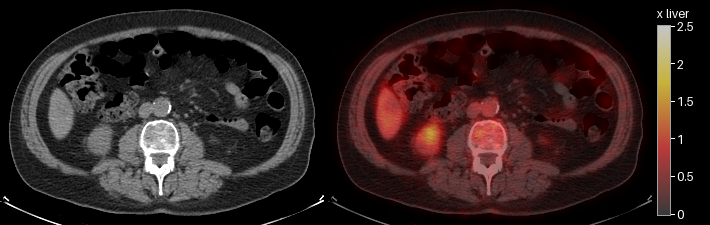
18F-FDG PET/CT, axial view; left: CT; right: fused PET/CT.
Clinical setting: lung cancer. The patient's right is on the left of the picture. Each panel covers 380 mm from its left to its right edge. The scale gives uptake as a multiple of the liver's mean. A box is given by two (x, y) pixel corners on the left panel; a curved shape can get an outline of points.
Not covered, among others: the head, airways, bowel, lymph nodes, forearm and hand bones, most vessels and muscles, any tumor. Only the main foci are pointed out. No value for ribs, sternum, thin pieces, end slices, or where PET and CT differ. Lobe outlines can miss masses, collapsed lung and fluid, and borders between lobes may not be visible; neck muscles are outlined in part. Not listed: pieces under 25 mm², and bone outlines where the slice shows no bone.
Abdominal level.
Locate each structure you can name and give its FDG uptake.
Right kidney, (86, 126)-(111, 154), mean uptake 1.2 times the liver's. Liver, (48, 89)-(74, 139), here 0.9 times the whole liver's mean. Aorta, (153, 98)-(170, 116), mean uptake 0.7 times the liver's. Inferior vena cava: (139, 103)-(152, 117). Left deep back muscles (165, 168)-(216, 200): mean uptake 0.3 times the liver's. The right deep back muscles are at (102, 172)-(156, 200), mean uptake 0.3 times the liver's. The left psoas is at (180, 125)-(202, 159), mean uptake 0.3 times the liver's. Right psoas, (119, 127)-(137, 161), mean uptake 0.3 times the liver's. Vertebrae (parts of two levels), (140, 120)-(178, 171) and outline (151, 165) (158, 168) (167, 165) (169, 168) (169, 171) (163, 176) (161, 181) (161, 194) (159, 193) (157, 176) (149, 170), mean uptake 0.8 times the liver's.